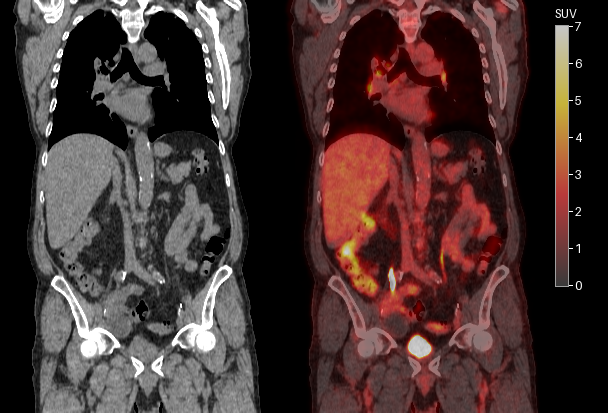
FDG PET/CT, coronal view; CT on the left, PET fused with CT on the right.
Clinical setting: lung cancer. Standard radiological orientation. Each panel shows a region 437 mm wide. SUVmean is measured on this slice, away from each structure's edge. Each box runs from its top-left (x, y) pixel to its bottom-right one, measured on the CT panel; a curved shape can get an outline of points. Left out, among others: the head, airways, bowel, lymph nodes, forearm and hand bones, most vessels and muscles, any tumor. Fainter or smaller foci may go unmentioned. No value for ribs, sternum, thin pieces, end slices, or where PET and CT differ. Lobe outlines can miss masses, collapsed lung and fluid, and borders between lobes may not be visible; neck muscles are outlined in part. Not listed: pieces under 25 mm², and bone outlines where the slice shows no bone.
The plane lies in the middle of the trunk.
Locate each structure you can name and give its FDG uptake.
| Structure | Location | Uptake |
|---|---|---|
| left adrenal gland | (157, 162) to (168, 180) | - |
| urinary bladder | (129, 337) to (157, 356) | peak above SUV 7, the top of the scale |
| liver | (45, 134) to (113, 249) | SUVmean 2.8 |
| left lower lobe | (148, 76) to (217, 143) | SUVmean 0.4, well below the liver |
| right lower lobe | (48, 104) to (127, 148) | SUVmean 0.6, well below the liver |
| right middle lobe | (55, 84) to (95, 110) | SUVmean 0.5 away from the focus, well below the liver |
| left upper lobe | (144, 11) to (204, 97) | SUVmean 0.5, well below the liver |
| right upper lobe | (57, 11) to (125, 87) | SUVmean 0.6, well below the liver |
| pancreas | (168, 162) to (190, 182) | SUVmean 1.6, below the liver |
| stomach | (154, 142) to (170, 157) | SUVmean 2.0, below the liver |
| left atrium | (112, 91) to (147, 119) | SUVmean 1.9, below the liver |
| aorta | (134, 132) to (151, 206) and (139, 44) to (156, 61) | SUVmean 1.9, below the liver |
| left iliac artery | (152, 271) to (163, 282) and (178, 309) to (182, 317) | - |
| right iliac artery | (116, 271) to (124, 280) and (103, 301) to (108, 315) | - |
| left iliac vein | (133, 265) to (154, 284) | SUVmean 1.8, below the liver |
| left iliac or femoral vein | (176, 316) to (182, 328) | - |
| right common iliac vein | (124, 262) to (133, 271) | - |
| inferior vena cava | (123, 211) to (134, 261) and (111, 158) to (120, 194) | - |
| portal and splenic vein | (167, 163) to (174, 171) | - |
| pulmonary artery | (145, 63) to (163, 76) and (97, 81) to (114, 90) | SUVmean 1.9, below the liver |
| left gluteus medius | (227, 281) to (242, 329) | SUVmean 0.6 |
| right gluteus medius | (40, 301) to (57, 343) | SUVmean 0.5 |
| left gluteus minimus | (215, 286) to (231, 336) | SUVmean 0.6 |
| right gluteus minimus | (55, 292) to (70, 338) | SUVmean 0.5 |
| left iliopsoas | (183, 274) to (213, 322) and (202, 346) to (223, 372) | SUVmean 0.6 |
| right iliopsoas | outline (71, 288) (86, 301) (92, 304) (99, 304) (102, 318) (102, 324) (99, 328) (91, 326) and (68, 359) to (86, 382) | SUVmean 0.6 |
| left hip bone | outline (223, 265) (227, 265) (231, 271) (216, 288) (213, 297) (212, 324) (208, 328) (197, 330) (193, 345) (190, 347) (181, 347) (178, 343) (172, 345) (178, 330) (189, 323) (201, 324) (203, 304) (216, 272) | SUVmean 0.9 |
| left pubic bone | (151, 355) to (162, 375) | - |
| right hip bone around the acetabulum | outline (54, 276) (61, 276) (64, 279) (83, 313) (87, 328) (92, 330) (98, 327) (109, 332) (119, 344) (117, 349) (112, 350) (109, 354) (100, 354) (91, 340) (79, 335) (69, 302) (51, 284) | SUVmean 0.9 |
| right pubic bone | (131, 357) to (143, 375) | - |
| left femur | (195, 330) to (215, 350) | SUVmean 0.5 |
| right femur | (80, 339) to (96, 358) | SUVmean 0.6 |
| right humerus | (34, 0) to (61, 13) | SUVmean 0.2 |
| left scapula | outline (197, 0) (202, 0) (202, 4) (207, 9) (213, 9) (218, 19) (218, 39) (223, 47) (229, 72) (228, 99) (224, 108) (222, 76) (217, 61) (213, 32) (205, 19) (198, 13) (196, 8) and (224, 0) to (240, 10) | SUVmean 0.9 |
| right scapula | (44, 0) to (63, 24) and (69, 0) to (77, 3) | SUVmean 0.9 |
| vertebrae (parts of three levels) | (111, 0) to (126, 4) and (137, 0) to (152, 6) and (122, 7) to (144, 27) and (124, 26) to (140, 39) | SUVmean 2.0 |
| right ribs | (112, 9) to (119, 15) and (73, 18) to (81, 24) and (62, 33) to (67, 39) and (57, 49) to (61, 57) and (53, 65) to (59, 73) and (51, 79) to (56, 89) and (49, 98) to (55, 111) and (45, 123) to (51, 136) and (42, 153) to (45, 166) and (40, 192) to (43, 201) | - |
| left ribs | (148, 5) to (161, 13) and (174, 11) to (186, 22) and (195, 30) to (201, 38) and (202, 44) to (207, 52) and (205, 58) to (210, 68) and (206, 74) to (212, 83) and (208, 91) to (213, 103) and (211, 116) to (218, 127) and (219, 142) to (223, 154) and (226, 176) to (229, 185) | - |
Focal uptake at the edge of the right middle lobe, at (90, 84) to (93, 90): peak SUV 4.6 in this picture. A focus of increased uptake lies in the chest, right of the midline, at (99, 70) to (102, 75); peak SUV 4.4 in this picture.
There is increased uptake outside the named organs at (111, 267) to (117, 292), (90, 279) to (97, 289), (164, 251) to (165, 263) and (78, 281) to (84, 284) (brightest of these: peak above SUV 7, the top of the scale). Uptake is also increased at (64, 241) to (80, 273) and (84, 214) to (96, 226) (brightest of these: peak above SUV 7, the top of the scale).